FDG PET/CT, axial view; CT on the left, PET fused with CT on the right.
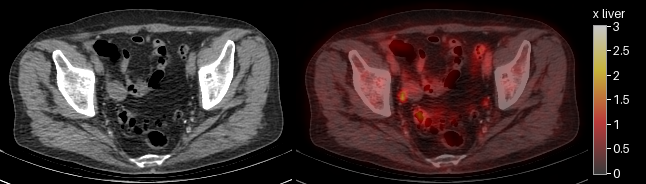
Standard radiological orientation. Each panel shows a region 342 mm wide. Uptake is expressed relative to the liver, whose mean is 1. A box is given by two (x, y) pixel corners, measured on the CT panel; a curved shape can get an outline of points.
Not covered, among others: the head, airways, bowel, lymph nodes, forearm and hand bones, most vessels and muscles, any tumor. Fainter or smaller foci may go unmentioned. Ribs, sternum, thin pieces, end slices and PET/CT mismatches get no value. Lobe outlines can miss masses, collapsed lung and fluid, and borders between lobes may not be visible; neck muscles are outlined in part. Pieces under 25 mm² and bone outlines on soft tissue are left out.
The slice passes through the pelvis.
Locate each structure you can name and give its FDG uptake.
[{"structure": "left external iliac artery", "location": "(189, 52)-(195, 61)"}, {"structure": "right external iliac artery", "location": "(91, 56)-(97, 62)"}, {"structure": "left external iliac vein", "location": "(186, 60)-(194, 75)"}, {"structure": "right external iliac vein", "location": "(94, 60)-(102, 74)"}, {"structure": "left gluteus maximus", "location": "outline (261, 98) (261, 123) (249, 138) (191, 161) (177, 158) (193, 142)", "uptake": "mean uptake 0.3 times the liver's"}, {"structure": "right gluteus maximus", "location": "outline (30, 111) (38, 112) (98, 140) (121, 158) (124, 164) (100, 161) (43, 142) (33, 132)", "uptake": "mean uptake 0.3 times the liver's"}, {"structure": "left gluteus medius", "location": "(231, 45)-(267, 107)", "uptake": "mean uptake 0.3 times the liver's"}, {"structure": "right gluteus medius", "location": "(19, 62)-(49, 111)", "uptake": "mean uptake 0.3 times the liver's"}, {"structure": "left gluteus minimus", "location": "outline (244, 43) (251, 47) (246, 73) (234, 95) (224, 102) (238, 67) (238, 50)", "uptake": "mean uptake 0.2 times the liver's"}, {"structure": "right gluteus minimus", "location": "outline (38, 56) (45, 59) (54, 84) (70, 108) (59, 105) (39, 79) (35, 63)", "uptake": "mean uptake 0.3 times the liver's"}, {"structure": "left iliopsoas", "location": "(197, 30)-(237, 65)", "uptake": "mean uptake 0.3 times the liver's"}, {"structure": "right iliopsoas", "location": "(46, 41)-(92, 69)", "uptake": "mean uptake 0.4 times the liver's"}, {"structure": "left ilium", "location": "(199, 41)-(234, 108)", "uptake": "mean uptake 0.5 times the liver's"}, {"structure": "right ilium", "location": "(53, 50)-(93, 116)", "uptake": "mean uptake 0.6 times the liver's"}, {"structure": "sacrum", "location": "(127, 154)-(170, 165)"}]